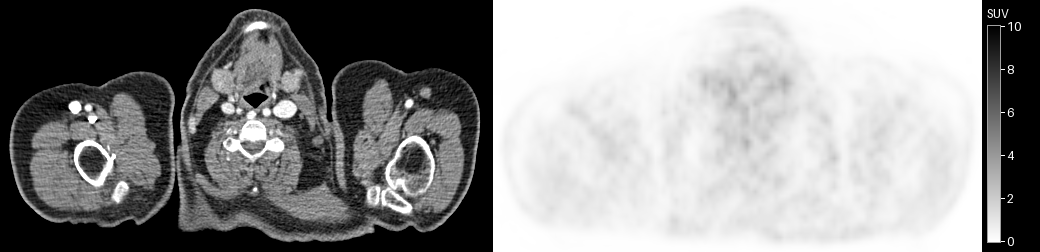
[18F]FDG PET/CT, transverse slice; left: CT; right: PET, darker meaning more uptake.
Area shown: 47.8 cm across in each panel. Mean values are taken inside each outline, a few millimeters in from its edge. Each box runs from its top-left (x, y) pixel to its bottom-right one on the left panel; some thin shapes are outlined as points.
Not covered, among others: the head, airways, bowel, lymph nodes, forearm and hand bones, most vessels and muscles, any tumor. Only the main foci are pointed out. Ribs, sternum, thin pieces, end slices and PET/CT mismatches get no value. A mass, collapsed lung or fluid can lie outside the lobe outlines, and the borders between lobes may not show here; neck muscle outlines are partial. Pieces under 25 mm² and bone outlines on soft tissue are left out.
Middle of the neck.
Structures:
- Left clavicle: (367, 187) to (380, 203)
- Left humerus: (386, 136) to (434, 196); SUVmean 0.6
- Right humerus: (74, 140) to (114, 187); SUVmean 0.7
- Left scapula: (380, 185) to (411, 213); SUVmean 0.6
- Right scapula: (112, 182) to (127, 202)
- Cervical vertebrae (parts of two levels): (243, 121) to (265, 140) and outline (227, 138) (237, 141) (243, 151) (252, 156) (262, 152) (272, 139) (280, 139) (283, 148) (280, 151) (266, 149) (252, 160) (238, 149) (229, 151) (224, 148) (223, 143); SUVmean 1.7